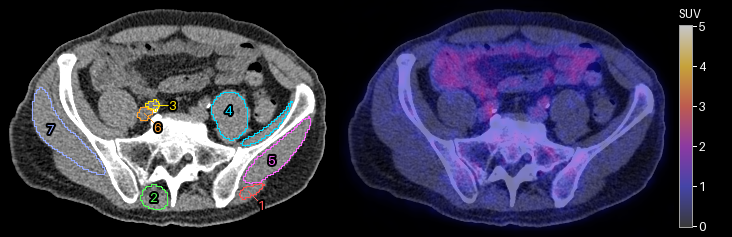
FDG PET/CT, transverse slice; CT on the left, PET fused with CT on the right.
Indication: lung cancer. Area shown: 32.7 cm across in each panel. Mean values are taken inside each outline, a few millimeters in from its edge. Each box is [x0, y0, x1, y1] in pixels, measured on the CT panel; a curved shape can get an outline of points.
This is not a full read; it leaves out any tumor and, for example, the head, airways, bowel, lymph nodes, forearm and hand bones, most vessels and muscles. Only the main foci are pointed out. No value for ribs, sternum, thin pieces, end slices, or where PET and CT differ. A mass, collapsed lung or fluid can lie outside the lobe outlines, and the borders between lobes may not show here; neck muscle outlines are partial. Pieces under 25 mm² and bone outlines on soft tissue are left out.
Pelvis.
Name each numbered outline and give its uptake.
1: left gluteus maximus
2: right deep back muscles, SUVmean 0.8
3: right iliac artery
4: left psoas and iliacus, SUVmean 0.6
5: left gluteus medius, SUVmean 0.6
6: right iliac vein
7: right gluteus medius, SUVmean 0.6
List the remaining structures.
Left iliac artery: [199, 98, 210, 108]
Left iliac vein: [189, 106, 208, 120]
Left deep back muscles: [179, 183, 208, 209]; SUVmean 0.5
Right gluteus maximus: outline 52,155 61,156 98,175 110,186 115,200 106,199 90,186 72,179 57,168; SUVmean 0.5
Right gluteus minimus: outline 54,72 58,73 59,102 75,128 66,125 52,106 49,86
Right iliopsoas: [72, 81, 135, 137]; SUVmean 0.6
Left ilium: outline 301,82 309,86 314,97 311,113 253,157 243,169 232,199 226,205 217,206 212,194 213,181 232,162 238,149 259,145 281,127 295,102 296,85; SUVmean 1.1
Right ilium: outline 68,52 76,59 70,69 74,108 92,134 103,140 113,140 114,151 130,169 136,183 137,196 133,202 126,202 115,190 91,141 72,122 61,104 57,59; SUVmean 1.0
Sacrum: [115, 118, 234, 200]; SUVmean 1.2